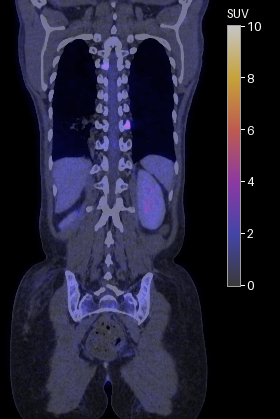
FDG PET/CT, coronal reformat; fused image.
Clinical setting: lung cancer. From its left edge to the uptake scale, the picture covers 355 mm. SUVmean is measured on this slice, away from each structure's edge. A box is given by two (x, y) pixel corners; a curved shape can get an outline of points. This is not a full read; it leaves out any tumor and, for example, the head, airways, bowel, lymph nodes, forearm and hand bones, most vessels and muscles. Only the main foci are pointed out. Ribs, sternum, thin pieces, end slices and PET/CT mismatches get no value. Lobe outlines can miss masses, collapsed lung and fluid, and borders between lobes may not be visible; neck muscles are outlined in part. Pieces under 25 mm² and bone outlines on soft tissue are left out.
The plane lies in the back part of the trunk.
Outlined structures:
- Left kidney: (137, 170)-(164, 228); SUVmean about 2.1
- Right kidney: (60, 213)-(75, 226)
- Liver: (54, 158)-(89, 211); SUVmean about 1.6
- Left lower lobe: (129, 53)-(173, 161); SUVmean about 0.4
- Right lower lobe: (53, 56)-(95, 120) and (52, 137)-(77, 158) and (60, 129)-(63, 135); SUVmean about 0.3
- Left upper lobe: (137, 39)-(169, 63)
- Right upper lobe: (60, 39)-(89, 58)
- Spleen: (140, 155)-(172, 188); SUVmean about 1.5
- Left deep back muscles: (113, 215)-(147, 281) and (116, 5)-(133, 43); SUVmean about 0.6
- Right deep back muscles: (67, 214)-(105, 287) and (93, 7)-(111, 39); SUVmean about 0.6
- Left gluteus maximus: (123, 295)-(174, 411); SUVmean about 0.6
- Right gluteus maximus: (48, 288)-(92, 411); SUVmean about 0.5
- Left gluteus medius: (151, 283)-(159, 303)
- Right gluteus medius: (62, 282)-(65, 294)
- Left ilium: (135, 272)-(151, 322); SUVmean about 1.7
- Right ilium: (65, 270)-(80, 320); SUVmean about 1.8
- Sacrum: (78, 293)-(136, 317) and (107, 284)-(122, 294) and (95, 287)-(105, 294); SUVmean about 1.5
- Left scapula: outline (179, 0) (191, 0) (178, 26) (178, 37) (183, 52) (183, 71) (180, 81) (178, 78) (181, 73) (181, 51) (176, 34) (172, 28) (160, 25) (162, 23) (173, 24) (176, 22) (181, 11)
- Right scapula: outline (41, 13) (50, 26) (64, 27) (52, 30) (47, 37) (42, 55) (42, 78) (46, 85) (44, 89) (41, 86) (41, 50) (46, 33) (41, 22) and (31, 0)-(45, 8)
- Vertebrae (parts of 17 levels): (111, 3)-(114, 6) and (113, 14)-(115, 18) and (110, 26)-(115, 33) and (95, 33)-(100, 41) and (127, 35)-(132, 41) and (104, 37)-(120, 47) and (97, 47)-(110, 58) and (115, 47)-(128, 60) and (101, 59)-(108, 69) and (117, 59)-(122, 69) and (104, 77)-(106, 85) and (117, 77)-(120, 85) and (118, 92)-(120, 100) and (104, 93)-(106, 100) and (102, 106)-(106, 114) and (118, 106)-(122, 114) and (102, 119)-(108, 131) and (119, 119)-(123, 130) and (102, 136)-(108, 149) and (119, 137)-(124, 149) and (101, 156)-(108, 169) and (119, 158)-(125, 169) and outline (104, 175) (106, 177) (106, 182) (108, 183) (108, 191) (105, 192) (105, 202) (104, 190) (93, 186) (93, 184) (99, 182) and (115, 177)-(127, 191) and (97, 196)-(124, 226) and (87, 207)-(90, 210) and (128, 207)-(134, 211) and (95, 222)-(98, 230) and (120, 222)-(122, 231) and (105, 231)-(112, 246) and (105, 254)-(111, 266) and (104, 272)-(110, 279); SUVmean about 1.2
- Right ribs: outline (81, 34) (90, 34) (91, 37) (73, 38) (58, 49) (57, 48) (60, 43) (65, 39) (69, 39) (71, 37) (75, 37) and (89, 47)-(95, 53) and (52, 56)-(59, 65) and (95, 59)-(98, 66) and (50, 72)-(55, 81) and (97, 74)-(101, 82) and (98, 89)-(101, 98) and (49, 90)-(53, 100) and (96, 104)-(100, 111) and (49, 107)-(51, 117) and (95, 120)-(101, 127) and (48, 129)-(51, 139) and (96, 140)-(101, 148) and (49, 157)-(51, 168) and (91, 165)-(98, 172) and (52, 185)-(56, 194)
- Left ribs: outline (139, 34) (147, 34) (149, 36) (164, 39) (169, 46) (169, 49) (155, 38) (149, 36) (145, 38) (136, 38) (136, 36) and (130, 47)-(136, 53) and (169, 57)-(174, 66) and (126, 60)-(129, 67) and (122, 74)-(126, 82) and (172, 76)-(176, 85) and (122, 89)-(126, 96) and (173, 94)-(176, 103) and (124, 104)-(128, 111) and (172, 111)-(175, 121) and (124, 121)-(129, 128) and (173, 132)-(176, 141) and (125, 140)-(131, 149) and (126, 160)-(130, 166) and (174, 162)-(177, 172) and (168, 191)-(171, 198)
A focus of increased uptake lies in the chest, left of the midline, next to a left rib, at (129, 121)-(130, 126); peak SUV 3.4 in this picture.